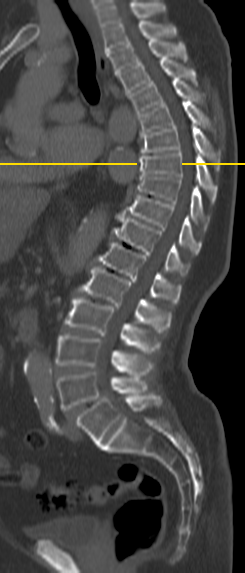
Sagittal CT along the spine; the yellow line, broken over the vertebra, marks the level of the next picture.
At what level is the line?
The line runs through the body of T8.
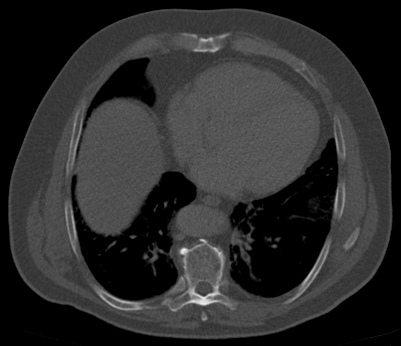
Transverse CT slice, bone window.
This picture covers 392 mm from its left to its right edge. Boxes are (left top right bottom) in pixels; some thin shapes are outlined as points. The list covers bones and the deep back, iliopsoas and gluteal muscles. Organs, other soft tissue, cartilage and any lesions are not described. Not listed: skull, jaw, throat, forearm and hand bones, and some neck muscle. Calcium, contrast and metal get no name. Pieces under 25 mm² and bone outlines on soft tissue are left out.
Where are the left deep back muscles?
At (210 307 255 321).
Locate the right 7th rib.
At (65 202 76 255).
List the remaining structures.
Left 7th rib: (334 184 344 220)
Part of T7: (200 312 206 320)
Left scapula: (344 229 357 248)
Left 6th rib: (334 118 344 160)
Right deep back muscles: (159 305 198 323)
Sternum: (190 37 223 52)
Right 8th rib: outline 96,287 120,301 143,302 145,307 155,307 119,309 103,300 96,291 and (171 277 184 294) and (162 297 171 304)
Right 6th rib: outline 82,105 84,107 81,130 76,142 72,169 67,177 74,121
Left 5th rib: (296 62 315 86)
T8 vertebra: (168 239 236 311)
Left 8th rib: outline 327,241 329,241 329,247 326,257 315,277 298,297 289,303 284,303 296,294 302,282 310,274 and (222 279 227 289)